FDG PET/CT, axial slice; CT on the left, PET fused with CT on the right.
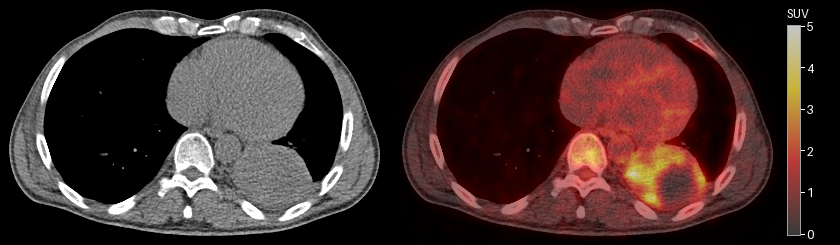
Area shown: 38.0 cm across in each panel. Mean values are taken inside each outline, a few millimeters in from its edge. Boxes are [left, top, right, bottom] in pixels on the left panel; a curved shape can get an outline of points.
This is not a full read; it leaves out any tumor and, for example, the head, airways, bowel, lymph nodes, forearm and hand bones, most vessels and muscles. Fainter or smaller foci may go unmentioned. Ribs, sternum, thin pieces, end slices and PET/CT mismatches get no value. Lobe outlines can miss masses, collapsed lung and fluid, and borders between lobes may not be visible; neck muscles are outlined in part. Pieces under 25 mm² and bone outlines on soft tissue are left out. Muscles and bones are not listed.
The slice passes through the chest.
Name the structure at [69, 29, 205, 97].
Right middle lobe, SUVmean 0.3.
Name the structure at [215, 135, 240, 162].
Aorta, SUVmean 1.5.
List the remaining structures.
Left lower lobe: [316, 69, 331, 82]
Left atrium: [203, 100, 245, 128]; SUVmean 1.2
Right lower lobe: [44, 61, 186, 203]; SUVmean 0.4
Right ventricle: [201, 40, 283, 88]; SUVmean 1.1
Myocardium: outline 266,60 285,60 299,70 305,84 305,102 285,131 271,137 250,137 246,129 272,126 283,119 295,102 295,83 282,68 267,69 254,79 230,86 223,94 223,86 230,78; SUVmean 1.6
Left ventricle: [224, 69, 295, 128]; SUVmean 1.5
Right atrium: [167, 56, 220, 119]; SUVmean 1.1
Left upper lobe: [267, 33, 342, 180] and [276, 137, 286, 144]; SUVmean 0.4
An area of increased uptake lies in the chest, left of the midline, covering [231, 146, 290, 205]; peak SUV 4.9 in this picture. A focus of increased uptake lies in the chest, left of the midline, next to the left upper lobe, at [302, 166, 312, 187]; peak SUV 3.4 in this picture.